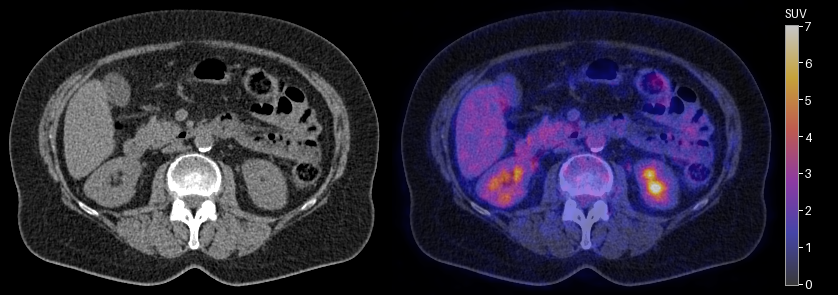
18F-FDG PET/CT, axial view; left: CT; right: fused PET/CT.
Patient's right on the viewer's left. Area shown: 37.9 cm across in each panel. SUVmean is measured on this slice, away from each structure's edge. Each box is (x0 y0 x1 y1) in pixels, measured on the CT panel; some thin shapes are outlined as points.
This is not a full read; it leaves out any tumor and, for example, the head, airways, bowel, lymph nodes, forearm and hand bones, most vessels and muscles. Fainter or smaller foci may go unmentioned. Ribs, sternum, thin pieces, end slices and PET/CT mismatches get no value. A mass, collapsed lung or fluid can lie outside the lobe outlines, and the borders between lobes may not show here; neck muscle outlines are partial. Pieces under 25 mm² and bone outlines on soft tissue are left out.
Abdomen.
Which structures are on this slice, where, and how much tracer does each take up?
On this slice:
Gallbladder: (102 72 129 105); SUVmean 1.6, below the liver
Left kidney: (242 159 286 208); SUVmean 3.5, above the liver
Right kidney: (83 157 141 207); SUVmean 3.1, above the liver
Liver: (63 79 113 178); SUVmean 2.2
Pancreas: (142 119 178 145); SUVmean 2.5, similar to the liver
Stomach: (190 60 229 82); SUVmean 1.0, below the liver
Aorta: (194 134 213 150); SUVmean 2.1, similar to the liver
Inferior vena cava: (163 143 178 151)
Left deep back muscles: (202 214 264 256); SUVmean 0.8
Right deep back muscles: (120 216 186 255); SUVmean 0.7
Left psoas: (222 165 235 202); SUVmean 1.5
Right psoas: (151 166 164 202); SUVmean 1.0
Vertebrae (parts of two levels): (168 154 219 195) and (170 197 182 221) and (202 200 216 219) and (179 208 207 248); SUVmean 1.9
Right rib: (79 202 96 213)
Left rib: (302 200 315 208)
On PET there is increased uptake at (251 168 273 198), in or next to the left kidney (peak above SUV 7, the top of the scale). Increased uptake in or close to the right kidney lies at (98 172 117 189), (111 195 116 200) and (121 167 129 181); brightest of these: peak SUV 5.5 in this picture.